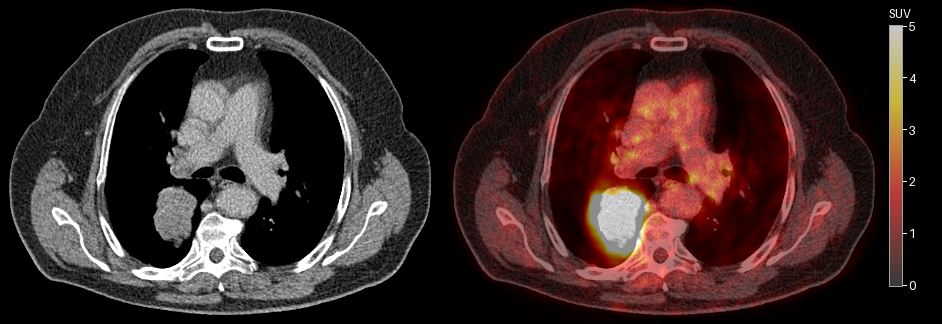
[18F]FDG PET/CT, transverse slice; left: CT; right: fused PET/CT.
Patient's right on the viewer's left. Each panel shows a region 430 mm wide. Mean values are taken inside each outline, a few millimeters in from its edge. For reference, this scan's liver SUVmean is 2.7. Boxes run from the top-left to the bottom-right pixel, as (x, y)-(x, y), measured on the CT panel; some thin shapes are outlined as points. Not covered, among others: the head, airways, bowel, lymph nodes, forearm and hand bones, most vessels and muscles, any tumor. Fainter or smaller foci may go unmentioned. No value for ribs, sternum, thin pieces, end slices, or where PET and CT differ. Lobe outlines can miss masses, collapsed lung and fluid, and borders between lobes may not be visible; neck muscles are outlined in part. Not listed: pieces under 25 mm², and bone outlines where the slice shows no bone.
Thoracic level.
Anatomy and uptake:
Left lower lobe: (241, 199)-(323, 264); SUVmean 0.8, well below the liver
Right lower lobe: (109, 194)-(166, 267) and (193, 180)-(209, 197); SUVmean 0.4, well below the liver
Left upper lobe: (259, 52)-(343, 228); SUVmean 0.6, well below the liver
Right upper lobe: (106, 49)-(206, 198); SUVmean 0.7, well below the liver
Aorta: (216, 186)-(258, 216) and (189, 86)-(223, 121); SUVmean 1.8, below the liver
Pulmonary artery: outline (243, 86) (251, 86) (257, 92) (254, 139) (277, 179) (277, 190) (272, 195) (264, 195) (258, 190) (239, 162) (232, 144) (227, 145) (214, 161) (205, 164) (184, 162) (187, 152) (205, 140) (224, 118) (230, 97); SUVmean 1.8, below the liver
Left deep back muscles: (224, 273)-(262, 292); SUVmean 1.0
Right deep back muscles: (181, 273)-(214, 295); SUVmean 1.5
Left scapula: outline (377, 201) (385, 202) (385, 209) (369, 217) (362, 233) (346, 251) (330, 262) (323, 263) (326, 258) (345, 249) (353, 241) (362, 229) (371, 205)
Right scapula: outline (54, 208) (63, 210) (77, 224) (88, 253) (105, 264) (108, 269) (102, 268) (86, 254) (81, 245) (79, 233) (71, 224) (57, 222) (52, 213)
Sternum: (207, 37)-(242, 50)
Vertebrae (parts of two levels): (198, 212)-(238, 238) and (179, 239)-(252, 279) and (219, 283)-(223, 290); SUVmean 1.6
Right ribs: outline (129, 80) (115, 112) (105, 176) (98, 187) (96, 179) (101, 167) (102, 143) (107, 122) (119, 91) and (101, 216)-(123, 256) and outline (194, 241) (199, 255) (178, 276) (152, 279) (141, 278) (133, 272) (135, 269) (165, 269) (176, 265) (189, 253)
Left ribs: outline (321, 79) (329, 86) (332, 95) (342, 109) (348, 129) (351, 153) (344, 139) (340, 120) (326, 89) (321, 84) and (338, 177)-(349, 221) and outline (329, 237) (331, 237) (331, 241) (319, 259) (300, 272) (293, 270) (298, 267) (296, 265) (298, 262) and (232, 240)-(254, 266)
An area of increased uptake lies in the right lung field, in or next to the right lower lobe, covering (144, 190)-(203, 256); peak above SUV 5, the top of the scale.